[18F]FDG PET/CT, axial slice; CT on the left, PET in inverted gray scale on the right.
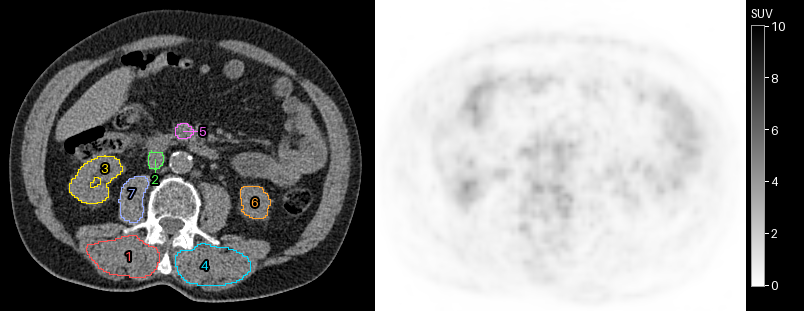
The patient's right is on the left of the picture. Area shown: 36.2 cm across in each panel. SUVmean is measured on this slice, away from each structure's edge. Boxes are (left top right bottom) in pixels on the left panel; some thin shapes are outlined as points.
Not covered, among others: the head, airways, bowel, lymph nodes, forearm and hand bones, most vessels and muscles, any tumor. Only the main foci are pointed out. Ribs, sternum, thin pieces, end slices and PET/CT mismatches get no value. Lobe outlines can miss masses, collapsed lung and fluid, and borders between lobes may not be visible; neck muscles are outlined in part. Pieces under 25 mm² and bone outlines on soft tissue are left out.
Abdominal level.
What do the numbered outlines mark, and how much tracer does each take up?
1: right deep back muscles, SUVmean 0.6
2: inferior vena cava, SUVmean 1.7
3: right kidney
4: left deep back muscles, SUVmean 0.5
5: pancreas, SUVmean 0.9
6: left kidney
7: right psoas, SUVmean 0.7
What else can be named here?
Liver: (55 67 131 140); SUVmean 1.8
Aorta: (169 152 193 172); SUVmean 2.0
Left psoas: (203 184 228 231); SUVmean 0.8
Vertebrae (parts of two levels): outline 169,178 182,179 193,187 199,199 196,226 219,243 209,242 202,235 195,234 189,248 188,241 180,232 183,219 171,215 164,215 157,221 160,231 150,243 144,242 148,230 143,226 124,232 148,218 152,192 and (152 235 163 243) and (174 236 185 246) and (158 255 170 272); SUVmean 2.0